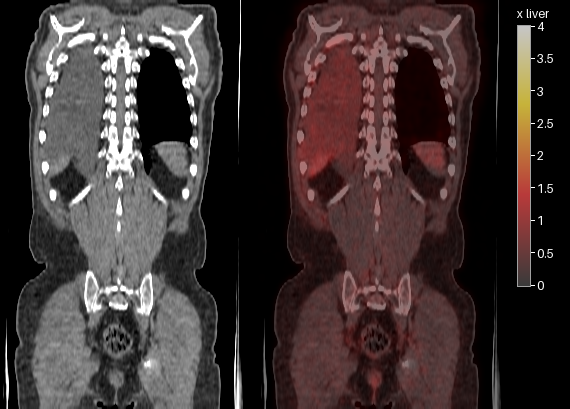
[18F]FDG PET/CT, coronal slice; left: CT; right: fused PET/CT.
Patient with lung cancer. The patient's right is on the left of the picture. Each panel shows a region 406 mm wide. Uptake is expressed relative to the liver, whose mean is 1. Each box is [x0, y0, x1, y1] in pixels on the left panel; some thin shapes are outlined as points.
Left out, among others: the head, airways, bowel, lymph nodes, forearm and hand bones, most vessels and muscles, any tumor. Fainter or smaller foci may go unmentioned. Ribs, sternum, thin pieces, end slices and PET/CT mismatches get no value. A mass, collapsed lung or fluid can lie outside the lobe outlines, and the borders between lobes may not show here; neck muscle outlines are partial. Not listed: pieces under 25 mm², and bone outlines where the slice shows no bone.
The plane lies in the back part of the trunk.
On this slice:
Liver: [51, 156, 69, 174]
Left lower lobe: [138, 50, 190, 168]; mean uptake 0.2 times the liver's
Spleen: [155, 140, 186, 174]; mean uptake 0.6 times the liver's
Left deep back muscles: [123, 178, 163, 286] and [126, 19, 145, 46]; mean uptake 0.3 times the liver's
Right deep back muscles: [73, 175, 116, 286] and [100, 19, 119, 46]; mean uptake 0.3 times the liver's
Left gluteus maximus: [143, 290, 199, 408]; mean uptake 0.3 times the liver's
Right gluteus maximus: [35, 284, 96, 408]; mean uptake 0.3 times the liver's
Left gluteus medius: [156, 275, 166, 289]
Left ilium: [140, 272, 152, 314]; mean uptake 0.4 times the liver's
Left ischium: [145, 359, 151, 367]
Right ilium: [84, 272, 97, 311]; mean uptake 0.4 times the liver's
Sacrum: outline 122,284 127,290 137,290 141,300 142,311 138,311 135,303 128,296 128,293 125,292 124,289 121,289 and outline 105,287 116,287 116,289 112,289 111,292 108,293 108,296 105,296 104,299 101,300 100,308 96,308 95,311 93,311 94,300 98,296 100,290 104,290 and [109, 297, 126, 308]; mean uptake 0.4 times the liver's
Left scapula: outline 199,16 200,21 197,27 188,37 188,43 197,66 194,83 190,83 190,75 195,74 195,66 191,65 191,53 186,46 184,37 181,33 166,33 164,28 183,28 184,31 185,28 186,31
Right scapula: outline 51,16 56,19 59,25 78,25 79,22 82,22 82,24 77,30 67,30 66,33 62,34 60,43 53,50 50,59 52,68 50,74 48,74 46,68 48,56 59,40 59,34 53,27
Vertebrae (parts of 12 levels): [121, 28, 123, 33] and [103, 34, 107, 40] and [137, 34, 141, 40] and [116, 37, 128, 49] and [106, 47, 137, 61] and [111, 59, 116, 71] and [125, 59, 129, 71] and [112, 78, 115, 90] and [125, 81, 129, 90] and [111, 97, 115, 105] and [125, 97, 129, 105] and [111, 112, 115, 121] and [124, 112, 129, 124] and [108, 128, 117, 146] and [123, 128, 132, 149] and [107, 147, 133, 168] and [105, 165, 110, 177] and [129, 169, 133, 177] and [115, 175, 122, 189] and [116, 200, 121, 214] and [117, 222, 119, 230]; mean uptake 0.5 times the liver's
Right ribs: [68, 31, 94, 46] and [94, 47, 104, 52] and [57, 53, 66, 65] and [102, 59, 110, 71] and [50, 72, 57, 80] and [105, 75, 110, 86] and [45, 87, 51, 96] and [105, 91, 111, 102] and [43, 106, 47, 115] and [104, 109, 110, 118] and [101, 125, 107, 136] and [40, 131, 44, 143] and [99, 147, 105, 155] and [42, 162, 47, 174] and [71, 187, 89, 205] and [50, 190, 55, 199]
Left ribs: [149, 37, 174, 49] and [138, 47, 148, 55] and [176, 59, 183, 68] and [132, 62, 139, 71] and [130, 75, 136, 86] and [183, 78, 189, 86] and [187, 94, 193, 105] and [130, 94, 134, 105] and [130, 109, 137, 121] and [191, 112, 195, 124] and [132, 128, 138, 136] and [190, 137, 197, 149] and [135, 150, 141, 158] and [191, 165, 195, 174] and [183, 187, 188, 199] and [154, 190, 162, 199]